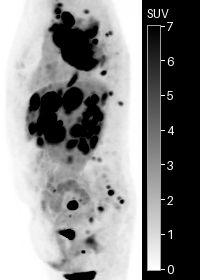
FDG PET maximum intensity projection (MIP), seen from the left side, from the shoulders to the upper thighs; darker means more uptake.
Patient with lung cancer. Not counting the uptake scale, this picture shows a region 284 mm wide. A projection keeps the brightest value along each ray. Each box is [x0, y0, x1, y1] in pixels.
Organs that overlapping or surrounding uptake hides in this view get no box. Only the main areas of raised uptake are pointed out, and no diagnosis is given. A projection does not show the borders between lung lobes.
Organs that stand out:
Heart: [24, 58, 75, 97]; peak SUV 4.1 in this picture
Urinary bladder: [52, 224, 75, 241]; peak above SUV 7, the top of the scale
Kidney region: [71, 90, 105, 159]; peak above SUV 7, the top of the scale
An area of increased uptake lies at the level of the region below the hip bones, covering [62, 271, 95, 279]; peak above SUV 7, the top of the scale. A focus of increased uptake lies at the level of the pelvis, at [66, 199, 78, 210]; peak above SUV 7, the top of the scale. An area of increased uptake lies at the level of the chest, covering [47, 2, 102, 72]; peak above SUV 7, the top of the scale. Focal uptake at the level of the lower chest or upper abdomen, at [62, 86, 84, 110]: peak above SUV 7, the top of the scale. A focus of increased uptake lies at the level of the pelvis, at [107, 189, 114, 196]; peak above SUV 7, the top of the scale. There is a focus of increased uptake at the level of the chest (peak above SUV 7, the top of the scale), at [66, 70, 78, 87].
Further increased uptake at [84, 237, 95, 245] (peak SUV 6.5 in this picture) lies outside the named organs, though on this projection it may overlap them. There is also increased uptake at [36, 108, 78, 151], [39, 90, 59, 125], [28, 92, 40, 105], [99, 91, 108, 106] and [27, 121, 35, 134] on this projection (highest among them: peak above SUV 7, the top of the scale).